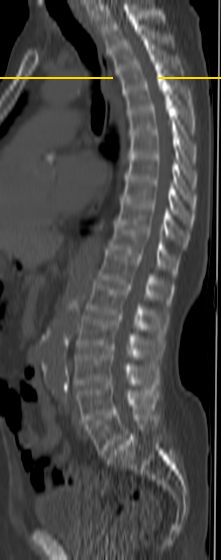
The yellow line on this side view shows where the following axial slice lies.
The slice is at T4.
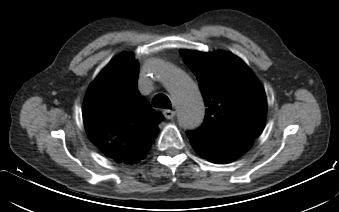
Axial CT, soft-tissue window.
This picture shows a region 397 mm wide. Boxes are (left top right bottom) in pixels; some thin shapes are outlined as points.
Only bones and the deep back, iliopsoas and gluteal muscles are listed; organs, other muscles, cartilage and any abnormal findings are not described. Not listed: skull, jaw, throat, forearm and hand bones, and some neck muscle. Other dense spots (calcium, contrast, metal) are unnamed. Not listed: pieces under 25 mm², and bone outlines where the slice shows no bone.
Structures:
T4 vertebra: (158 125 183 150) and (157 155 186 172)
Left 2nd rib: (231 49 249 64)
Left 3rd rib: (265 84 273 105)
Left 4th rib: (260 122 272 142)
Left 5th rib: (197 160 239 170)
Right 2nd rib: (93 59 108 78)
Right 3rd rib: (76 107 81 128)
Right 4th rib: (92 153 112 168)
Sternum: (145 36 200 51)
Left scapula: outline 291,125 297,126 295,132 285,137 281,149 270,160 255,169 250,174 248,181 231,180 232,176 243,175 270,158 281,146 285,128
Right scapula: outline 59,130 64,133 66,149 83,167 96,174 115,174 119,181 108,177 91,182 89,172 67,154 62,139 51,134 52,131
Left deep back muscles: (178 164 202 181)
Right deep back muscles: (142 165 169 183)